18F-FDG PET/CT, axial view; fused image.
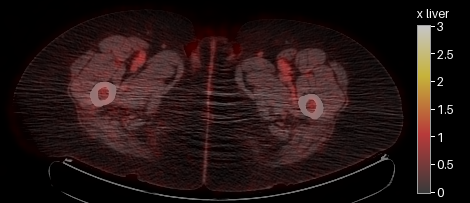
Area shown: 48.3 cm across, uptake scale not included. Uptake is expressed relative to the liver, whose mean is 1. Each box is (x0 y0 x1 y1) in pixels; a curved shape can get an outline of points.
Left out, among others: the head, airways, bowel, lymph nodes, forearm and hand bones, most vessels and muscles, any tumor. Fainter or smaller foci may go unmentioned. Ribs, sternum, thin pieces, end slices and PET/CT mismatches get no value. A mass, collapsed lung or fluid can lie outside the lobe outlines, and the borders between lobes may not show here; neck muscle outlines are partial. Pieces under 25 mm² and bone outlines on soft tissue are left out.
Upper thighs.
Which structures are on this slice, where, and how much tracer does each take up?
| Structure | Location | Uptake |
|---|---|---|
| left gluteus maximus | (280 125 327 161) | mean uptake 0.2 times the liver's |
| right gluteus maximus | (83 116 145 155) | mean uptake 0.3 times the liver's |
| left femur | (298 94 323 118) | mean uptake 0.5 times the liver's |
| right femur | (90 81 116 106) | mean uptake 0.5 times the liver's |